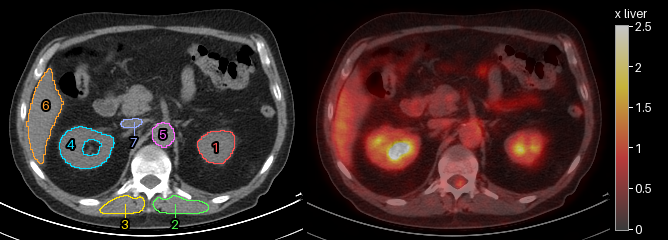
PET/CT with FDG, axial slice; left: CT; right: fused PET/CT.
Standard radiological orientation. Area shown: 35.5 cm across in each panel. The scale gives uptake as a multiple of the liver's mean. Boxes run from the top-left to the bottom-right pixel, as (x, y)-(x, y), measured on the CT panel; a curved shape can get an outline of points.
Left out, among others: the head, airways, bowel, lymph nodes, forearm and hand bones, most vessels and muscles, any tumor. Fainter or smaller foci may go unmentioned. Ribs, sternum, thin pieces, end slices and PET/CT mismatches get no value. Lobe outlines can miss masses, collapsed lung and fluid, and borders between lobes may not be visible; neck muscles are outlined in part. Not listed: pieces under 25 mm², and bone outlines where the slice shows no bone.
Abdominal level.
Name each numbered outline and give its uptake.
1: left kidney, mean uptake 1.2 times the liver's
2: left deep back muscles, mean uptake 0.3 times the liver's
3: right deep back muscles, mean uptake 0.3 times the liver's
4: right kidney, mean uptake 1.3 times the liver's
5: aorta, mean uptake 0.8 times the liver's
6: liver, here 0.9 times the whole liver's mean
7: inferior vena cava
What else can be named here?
Left adrenal gland: (181, 118)-(192, 126)
Pancreas: (120, 85)-(148, 116); mean uptake 0.5 times the liver's
Vertebra: (131, 146)-(170, 198); mean uptake 0.5 times the liver's
Right ribs: (21, 103)-(24, 118) and (30, 161)-(43, 178) and (117, 183)-(129, 194) and (79, 200)-(98, 204)
Left ribs: (273, 88)-(280, 99) and (261, 156)-(272, 172) and (175, 187)-(190, 198) and (212, 196)-(228, 202)
On PET there is increased uptake at (81, 142)-(103, 159), in or next to the right kidney (peak above 2.5 times the liver's mean, the top of the scale).